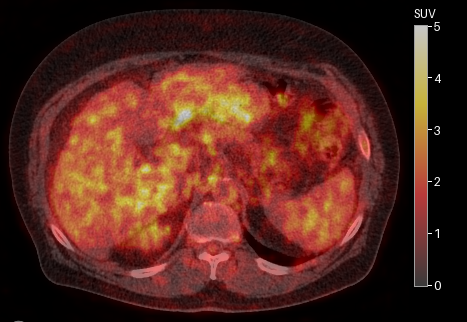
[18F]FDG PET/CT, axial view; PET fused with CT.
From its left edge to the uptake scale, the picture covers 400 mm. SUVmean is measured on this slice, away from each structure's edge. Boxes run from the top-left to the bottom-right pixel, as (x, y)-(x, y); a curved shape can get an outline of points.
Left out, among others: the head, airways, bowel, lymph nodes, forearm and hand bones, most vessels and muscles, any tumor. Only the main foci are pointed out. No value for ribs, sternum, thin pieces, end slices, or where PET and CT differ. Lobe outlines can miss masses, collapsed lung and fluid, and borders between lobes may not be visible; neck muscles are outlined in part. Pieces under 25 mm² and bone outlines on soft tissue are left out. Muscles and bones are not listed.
Abdomen.
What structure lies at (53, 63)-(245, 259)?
Liver, SUVmean about 2.3.
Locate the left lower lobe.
At (248, 236)-(290, 263).
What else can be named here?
Pancreas: (197, 121)-(261, 163); SUVmean about 2.2, similar to the liver
Spleen: (262, 169)-(355, 249); SUVmean about 2.1, similar to the liver
Aorta: (211, 178)-(238, 203); SUVmean about 1.8, below the liver
Stomach: (210, 81)-(269, 129); SUVmean about 3.0; in or next to it: peak SUV 4.9 in this picture
Inferior vena cava: (180, 173)-(199, 189)
Right kidney: (133, 223)-(169, 251); SUVmean about 2.6, similar to the liver
Right adrenal gland: (171, 190)-(189, 208)
Portal and splenic vein: (159, 144)-(196, 160); SUVmean about 3.0, above the liver